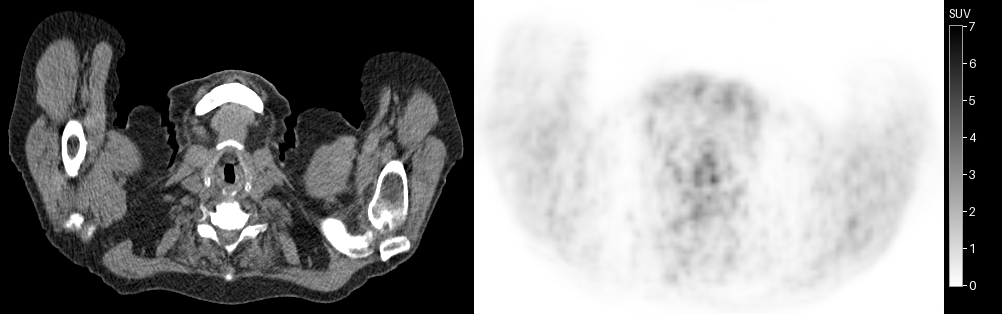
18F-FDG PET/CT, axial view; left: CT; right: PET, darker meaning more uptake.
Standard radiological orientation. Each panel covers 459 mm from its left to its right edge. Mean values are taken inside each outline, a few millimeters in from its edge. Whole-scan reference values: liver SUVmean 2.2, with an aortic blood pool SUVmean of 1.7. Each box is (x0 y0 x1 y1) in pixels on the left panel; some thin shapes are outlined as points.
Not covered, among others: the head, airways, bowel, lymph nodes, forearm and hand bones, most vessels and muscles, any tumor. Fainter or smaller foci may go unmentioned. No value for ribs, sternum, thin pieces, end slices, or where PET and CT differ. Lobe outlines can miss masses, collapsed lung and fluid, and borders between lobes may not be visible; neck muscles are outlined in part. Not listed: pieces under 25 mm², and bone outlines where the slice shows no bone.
Level of the lower cervical spine.
[{"structure": "left deep back muscles (part)", "location": "(238 243 273 272)", "uptake": "SUVmean 1.0"}, {"structure": "right deep back muscles (part)", "location": "(180 240 217 269)", "uptake": "SUVmean 1.1"}, {"structure": "left clavicle", "location": "(320 220 372 256)", "uptake": "SUVmean 0.7"}, {"structure": "left humerus", "location": "(368 160 407 231)", "uptake": "SUVmean 1.3"}, {"structure": "right humerus", "location": "(62 120 84 176)", "uptake": "SUVmean 1.4"}, {"structure": "left scapula", "location": "(372 229 408 260)", "uptake": "SUVmean 1.0"}, {"structure": "right scapula", "location": "(66 215 82 228)"}, {"structure": "cervical vertebrae (parts of two levels)", "location": "(201 203 248 227) and (240 223 266 239) and (198 225 214 236) and (201 233 214 238) and (226 243 236 250)", "uptake": "SUVmean 2.2"}]
A focus of increased uptake lies at the level of the lower neck, near the midline, in front of the spine, at (236 174 243 183); peak SUV 4.4 in this picture.